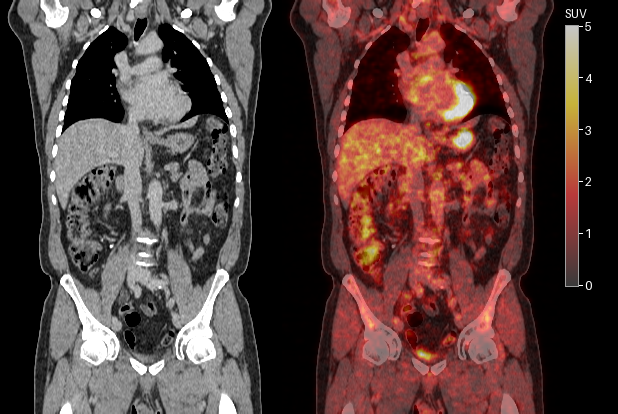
[18F]FDG PET/CT, coronal view; CT on the left, PET fused with CT on the right.
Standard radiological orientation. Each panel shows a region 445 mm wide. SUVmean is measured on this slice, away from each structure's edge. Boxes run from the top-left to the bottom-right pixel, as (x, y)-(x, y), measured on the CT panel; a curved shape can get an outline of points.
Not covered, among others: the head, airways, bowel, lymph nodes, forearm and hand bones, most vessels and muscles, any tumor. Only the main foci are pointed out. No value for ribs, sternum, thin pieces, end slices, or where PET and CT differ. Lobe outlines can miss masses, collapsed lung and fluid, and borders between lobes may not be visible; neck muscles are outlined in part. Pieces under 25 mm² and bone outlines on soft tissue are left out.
The plane lies in the middle of the trunk.
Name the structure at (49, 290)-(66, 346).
Right gluteus medius, SUVmean 1.2.
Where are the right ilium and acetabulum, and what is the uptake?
Outline (64, 274) (70, 275) (75, 289) (89, 314) (96, 318) (100, 324) (106, 326) (116, 337) (120, 351) (114, 359) (109, 359) (108, 348) (106, 348) (106, 351) (100, 342) (82, 338) (83, 324) (78, 316) (78, 307) (69, 292) (60, 284) (60, 277); SUVmean 1.2.
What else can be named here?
Portal and splenic vein: (99, 148)-(116, 156) and (164, 165)-(169, 169)
Right kidney: (104, 204)-(110, 216)
Right pubic bone: (130, 358)-(145, 374); SUVmean 0.7
Left pubic bone: (149, 360)-(163, 376); SUVmean 0.8
Right middle lobe: (64, 82)-(122, 123); SUVmean 0.5
Right iliac vein: (111, 320)-(121, 331)
Left clavicle: (181, 9)-(190, 18)
Left gluteus medius: (221, 283)-(239, 338); SUVmean 1.1
Pancreas: (170, 163)-(181, 181)
Pulmonary artery: (130, 58)-(161, 74); SUVmean 1.6
Inferior vena cava: (123, 155)-(141, 229) and (123, 114)-(141, 138) and (130, 262)-(134, 267); SUVmean 1.6
Liver: (55, 118)-(143, 207) and (158, 131)-(163, 134); SUVmean 2.4
Right clavicle: (91, 7)-(99, 18)
Right femur: (80, 339)-(106, 364) and (60, 403)-(71, 413); SUVmean 0.6
Left ilium and acetabulum: outline (221, 268) (226, 272) (227, 280) (218, 290) (211, 305) (211, 314) (208, 320) (211, 334) (206, 338) (204, 336) (196, 336) (188, 344) (185, 344) (181, 348) (183, 357) (178, 359) (175, 353) (177, 335) (183, 326) (196, 317) (201, 310) (210, 293) (217, 270); SUVmean 1.4
Right iliopsoas: (74, 244)-(127, 325) and (75, 365)-(89, 383); SUVmean 1.0
Left ribs: (174, 26)-(183, 33) and (192, 41)-(199, 48) and (207, 58)-(211, 65) and (215, 75)-(218, 83) and (221, 92)-(225, 102) and (225, 107)-(231, 117) and (230, 126)-(234, 136) and (233, 144)-(237, 156) and (236, 172)-(240, 181) and (235, 197)-(237, 205)
Left iliac vein: (137, 270)-(159, 289)
Urinary bladder: (133, 352)-(154, 362); peak SUV 5.0 in this picture
Left external iliac vein: (172, 315)-(180, 327)
Left ventricle: (162, 90)-(180, 115); SUVmean 3.0
Right gluteus minimus: (65, 294)-(77, 338); SUVmean 1.3
Right external iliac artery: (111, 317)-(116, 321)
Right upper lobe: (70, 28)-(126, 91); SUVmean 0.5
Left iliac artery: (156, 277)-(167, 287) and (168, 298)-(177, 316)
Right thyroid lobe: (126, 9)-(133, 20)
Left lower lobe: (181, 105)-(226, 121)
Aorta: (147, 178)-(161, 224) and (137, 37)-(162, 53); SUVmean 1.9
Stomach: (153, 133)-(193, 153); SUVmean 4.3
Myocardium: (160, 84)-(190, 123); above SUV 5, the top of the scale
Right common iliac vein: (126, 268)-(136, 287); SUVmean 1.2
Left atrium: (125, 75)-(169, 117); SUVmean 2.0
Right iliac artery: (133, 287)-(138, 297)
Left gluteus minimus: (212, 294)-(227, 344); SUVmean 1.3
Right lower lobe: (89, 111)-(124, 123) and (62, 122)-(73, 130)
Left femur: (186, 337)-(215, 362) and (219, 393)-(235, 413); SUVmean 0.6
Right atrium: (130, 109)-(136, 117)
Right ribs: (99, 26)-(107, 33) and (83, 43)-(89, 48) and (72, 60)-(77, 66) and (66, 81)-(70, 89) and (62, 96)-(67, 106) and (59, 111)-(63, 119) and (56, 126)-(61, 138) and (52, 144)-(56, 156) and (50, 170)-(54, 179) and (52, 195)-(55, 203)
Right humerus: (40, 0)-(67, 27); SUVmean 1.1
Vertebrae (parts of three levels): (130, 0)-(138, 6) and (137, 238)-(155, 243) and (139, 253)-(147, 256) and (137, 262)-(148, 265)
Left iliopsoas: (167, 249)-(214, 321) and (207, 369)-(217, 385); SUVmean 1.1
Left upper lobe: (158, 24)-(221, 111); SUVmean 0.8
Left humerus: (214, 0)-(237, 20); SUVmean 1.4
On PET there is increased uptake at (136, 352)-(143, 355), in or next to the urinary bladder (peak above SUV 5, the top of the scale).
Further areas of uptake in the abdomen or pelvis: (85, 249)-(92, 254); peak SUV 4.5 in this picture.